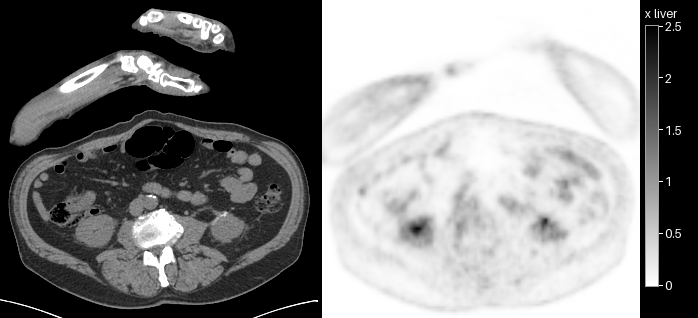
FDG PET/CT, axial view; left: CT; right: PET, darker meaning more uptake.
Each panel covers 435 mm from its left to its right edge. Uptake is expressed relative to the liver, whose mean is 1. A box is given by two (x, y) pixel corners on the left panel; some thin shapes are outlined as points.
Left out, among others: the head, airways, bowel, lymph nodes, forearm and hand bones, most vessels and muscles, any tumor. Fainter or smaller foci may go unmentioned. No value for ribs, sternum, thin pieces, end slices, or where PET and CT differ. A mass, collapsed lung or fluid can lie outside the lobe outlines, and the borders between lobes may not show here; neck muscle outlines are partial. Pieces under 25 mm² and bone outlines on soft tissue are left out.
Abdominal level.
Left kidney (210, 212)-(243, 242): mean uptake 1.0 times the liver's. Right kidney (75, 215)-(113, 246): mean uptake 1.2 times the liver's. Aorta, (143, 195)-(157, 209), mean uptake 0.7 times the liver's. The inferior vena cava is at (129, 199)-(142, 216), mean uptake 0.7 times the liver's. The left deep back muscles are at (167, 255)-(218, 289), mean uptake 0.3 times the liver's. Right deep back muscles, (104, 263)-(156, 294), mean uptake 0.3 times the liver's. Left psoas, (178, 217)-(203, 246), mean uptake 0.2 times the liver's. Right psoas (118, 221)-(135, 255): mean uptake 0.4 times the liver's. The vertebrae (parts of two levels) are at (136, 215)-(173, 232) and (144, 239)-(165, 245) and (163, 247)-(174, 261) and (143, 252)-(150, 264) and outline (163, 253) (170, 259) (163, 266) (163, 272) (167, 281) (165, 286) (162, 286) (159, 268) (149, 264) (151, 255) (155, 257) (156, 262) (159, 264), mean uptake 0.5 times the liver's.
Increased uptake in or close to the right kidney lies at (91, 227)-(98, 231); peak uptake 2.4 times the liver's mean.